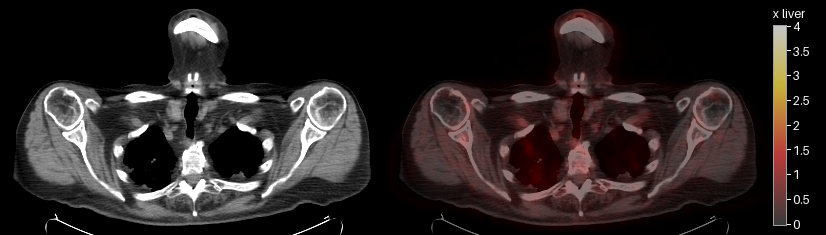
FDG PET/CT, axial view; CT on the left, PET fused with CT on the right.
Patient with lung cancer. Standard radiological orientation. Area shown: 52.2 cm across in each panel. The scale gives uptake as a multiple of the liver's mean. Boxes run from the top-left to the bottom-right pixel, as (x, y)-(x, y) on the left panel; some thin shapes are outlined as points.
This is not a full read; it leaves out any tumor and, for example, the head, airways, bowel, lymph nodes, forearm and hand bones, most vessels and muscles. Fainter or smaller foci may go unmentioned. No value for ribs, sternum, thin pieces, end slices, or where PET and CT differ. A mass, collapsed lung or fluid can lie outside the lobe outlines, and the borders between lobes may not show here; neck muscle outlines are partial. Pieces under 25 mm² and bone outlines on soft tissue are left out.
Lower neck and top of the chest.
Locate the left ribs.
At (238, 124)-(255, 133) and (262, 139)-(271, 150) and (202, 160)-(207, 167) and (260, 161)-(271, 172) and (209, 179)-(257, 190).
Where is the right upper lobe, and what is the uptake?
At (124, 127)-(176, 190); mean uptake 0.4 times the liver's.
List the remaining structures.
Left deep back muscles: (199, 193)-(223, 209); mean uptake 0.3 times the liver's
Right thyroid lobe: (172, 107)-(181, 120)
Left scapula: outline (307, 118) (323, 130) (324, 134) (310, 144) (303, 160) (288, 178) (274, 185) (267, 194) (262, 195) (272, 183) (290, 170) (300, 155) (300, 132) and (292, 98)-(303, 111); mean uptake 0.3 times the liver's
Right humerus: (44, 87)-(83, 130); mean uptake 0.2 times the liver's
Left thyroid lobe: (197, 105)-(206, 120)
Right clavicle: (126, 92)-(160, 101)
Right deep back muscles: (167, 194)-(190, 212); mean uptake 0.3 times the liver's
Vertebrae (parts of three levels): (183, 144)-(203, 159) and (182, 159)-(201, 174) and (168, 180)-(219, 199); mean uptake 0.6 times the liver's
Right scapula: outline (81, 120) (87, 133) (85, 150) (92, 171) (100, 180) (117, 190) (122, 199) (96, 181) (80, 149) (64, 136) (64, 131) (72, 129) and (86, 100)-(96, 110); mean uptake 0.5 times the liver's
Right ribs: (129, 125)-(147, 137) and (114, 146)-(122, 157) and (117, 170)-(126, 181) and outline (173, 182) (176, 185) (167, 193) (154, 198) (140, 199) (135, 196) (136, 194) (153, 193) (165, 188)
Left upper lobe: (211, 130)-(261, 177); mean uptake 0.2 times the liver's
Left clavicle: (225, 93)-(257, 101)
Left humerus: (307, 87)-(345, 130); mean uptake 0.2 times the liver's